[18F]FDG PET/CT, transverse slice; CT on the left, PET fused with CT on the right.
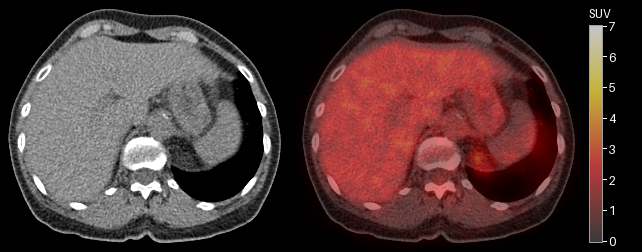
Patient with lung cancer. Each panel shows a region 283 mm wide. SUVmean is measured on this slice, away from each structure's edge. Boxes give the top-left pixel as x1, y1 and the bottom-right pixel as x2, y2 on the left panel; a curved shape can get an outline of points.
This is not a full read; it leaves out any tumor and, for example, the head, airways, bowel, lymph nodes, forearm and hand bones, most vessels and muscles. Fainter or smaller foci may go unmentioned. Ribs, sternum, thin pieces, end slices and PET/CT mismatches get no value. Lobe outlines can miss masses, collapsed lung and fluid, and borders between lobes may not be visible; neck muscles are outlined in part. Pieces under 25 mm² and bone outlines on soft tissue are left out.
Lower chest and upper abdomen.
The right adrenal gland is at x1=118 y1=131 x2=126 y2=150. The liver is at x1=27 y1=37 x2=213 y2=199, SUVmean 2.3. Left lower lobe outline 239,80 247,81 260,114 263,143 260,160 254,174 237,193 218,200 198,199 181,187 173,171 203,174 247,153 251,123: SUVmean 0.6, well below the liver. Spleen x1=194 y1=104 x2=240 y2=165: SUVmean 1.4, below the liver. The stomach is at x1=170 y1=80 x2=210 y2=131, SUVmean 2.0, similar to the liver. The aorta is at x1=147 y1=114 x2=172 y2=139, SUVmean 1.7, below the liver. Inferior vena cava: x1=118 y1=117 x2=132 y2=131. The portal and splenic vein is at x1=104 y1=98 x2=110 y2=102. Left deep back muscles x1=150 y1=194 x2=203 y2=223: SUVmean 1.0. Right deep back muscles x1=87 y1=192 x2=141 y2=223: SUVmean 0.8. Vertebrae (parts of two levels): x1=125 y1=137 x2=158 y2=151 and x1=133 y1=157 x2=164 y2=170 and x1=131 y1=183 x2=160 y2=199. The right ribs are at x1=37 y1=64 x2=50 y2=80 and x1=22 y1=103 x2=29 y2=116 and x1=17 y1=134 x2=24 y2=150 and x1=33 y1=175 x2=44 y2=193 and x1=105 y1=188 x2=115 y2=194 and x1=70 y1=203 x2=84 y2=208. Left ribs at x1=238 y1=66 x2=252 y2=80 and x1=258 y1=101 x2=264 y2=114 and x1=264 y1=134 x2=269 y2=151 and x1=242 y1=177 x2=255 y2=194 and x1=167 y1=179 x2=177 y2=188 and x1=198 y1=203 x2=213 y2=210.